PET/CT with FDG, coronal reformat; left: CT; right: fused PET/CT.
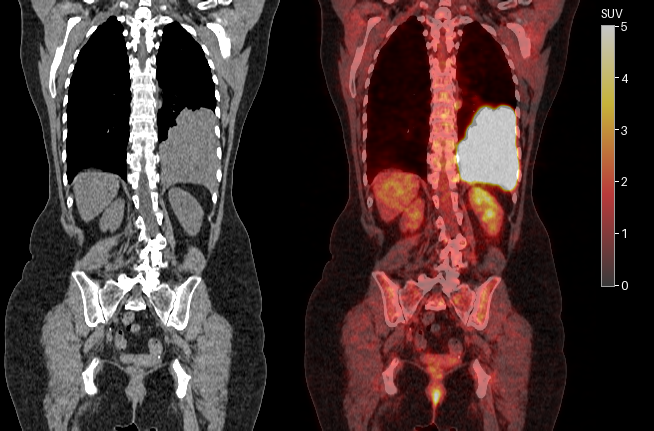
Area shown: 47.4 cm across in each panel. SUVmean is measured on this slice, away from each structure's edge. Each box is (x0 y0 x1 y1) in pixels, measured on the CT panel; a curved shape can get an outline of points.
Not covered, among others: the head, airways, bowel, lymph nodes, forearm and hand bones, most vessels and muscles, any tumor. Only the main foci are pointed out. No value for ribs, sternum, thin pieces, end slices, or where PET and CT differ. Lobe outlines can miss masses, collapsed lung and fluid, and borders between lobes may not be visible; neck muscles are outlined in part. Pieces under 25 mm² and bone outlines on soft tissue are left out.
The plane lies in the back part of the trunk.
| Structure | Location | Uptake |
|---|---|---|
| left kidney | (168 187 202 233) | SUVmean about 3.0 |
| right kidney | (100 199 124 229) | SUVmean about 2.1 |
| liver | (73 172 118 220) | SUVmean about 2.2 |
| left lower lobe | outline 156,75 160,81 189,97 200,107 196,111 186,110 185,108 178,111 173,125 168,127 166,138 160,145 157,112 162,106 162,97 and (212 118 214 151) | SUVmean about 0.9 |
| right lower lobe | (67 69 129 183) | SUVmean about 0.5 |
| left upper lobe | (156 24 214 111) | SUVmean about 0.5 |
| right upper lobe | (70 17 127 85) | SUVmean about 0.4 |
| left deep back muscles | (153 0 163 10) | - |
| right deep back muscles | (109 242 136 274) and (125 0 136 6) | SUVmean about 0.6 |
| left gluteus maximus | (195 313 230 430) | SUVmean about 0.8 |
| right gluteus maximus | (42 304 80 430) | SUVmean about 0.8 |
| left gluteus medius | (189 285 210 334) | SUVmean about 0.9 |
| right gluteus medius | (67 279 83 327) | SUVmean about 0.9 |
| left psoas | outline 164,210 167,214 167,218 169,219 169,226 172,237 174,238 174,244 170,244 170,236 168,235 168,229 165,222 | - |
| left ilium | (167 275 200 329) | SUVmean about 1.9 |
| left ischium | (172 360 189 396) | SUVmean about 1.1 |
| right ilium | (72 270 104 325) | SUVmean about 1.7 |
| right ischium | (82 358 97 393) | SUVmean about 1.1 |
| sacrum | (98 279 131 319) and (142 285 174 323) and (125 298 144 310) | SUVmean about 1.5 |
| left clavicle | (198 0 216 8) | SUVmean about 0.8 |
| right clavicle | (83 0 92 3) | - |
| left scapula | (206 19 229 57) and (218 0 230 5) | SUVmean about 1.2 |
| right scapula | outline 72,15 77,15 80,20 70,28 67,34 61,59 53,77 55,95 52,96 49,89 51,64 57,47 62,44 67,22 | SUVmean about 1.5 |
| vertebrae (parts of 18 levels) | (139 0 150 5) and (120 2 127 8) and (135 7 150 20) and (126 15 161 31) and (130 30 139 40) and (145 32 155 42) and (131 41 137 50) and (146 43 153 51) and (132 58 139 72) and (145 58 151 72) and (131 73 152 87) and (132 88 153 102) and (131 103 153 117) and (132 120 153 134) and (132 135 153 151) and (130 154 141 170) and (145 154 155 171) and (131 172 138 186) and (147 172 155 186) and (152 191 156 209) and (133 195 138 207) and (156 214 161 224) and (134 216 144 229) and (139 230 143 241) and (140 232 166 263) and (145 236 146 241) and (156 251 167 267) and (135 257 153 280) and (123 272 158 286) | SUVmean about 1.8 |
| right ribs | (117 15 124 21) and (87 26 96 36) and (123 30 127 35) and (126 43 130 48) and (74 49 78 57) and (129 54 131 65) and (68 64 73 72) and (129 69 131 78) and (65 79 69 87) and (63 96 67 106) and (62 112 66 123) and (129 118 131 123) and (62 129 66 140) and (129 133 131 141) and (62 150 66 162) and (126 154 129 162) and (63 174 66 185) and (67 197 71 205) | - |
| left ribs | (162 17 172 23) and (181 24 194 35) and (157 30 161 35) and (154 43 158 48) and (201 45 207 53) and (151 54 154 65) and (207 60 213 68) and (151 67 154 78) and (212 75 216 83) and (215 90 218 100) and (215 107 218 117) and (215 127 218 138) and (154 135 156 140) and (217 148 219 158) and (217 171 219 181) and (212 193 216 201) | - |
On PET there is increased uptake at (177 197 179 201), (183 195 189 201) and (187 210 191 216), in or next to the left kidney (brightest of these: peak SUV 4.6 in this picture).
An area of increased uptake lies in the chest, left of the midline, next to the left lower lobe, covering (156 105 217 190); peak over SUV 5, where the scale ends.
Further areas of uptake in the abdomen or pelvis: (134 392 138 402); peak over SUV 5, where the scale ends.